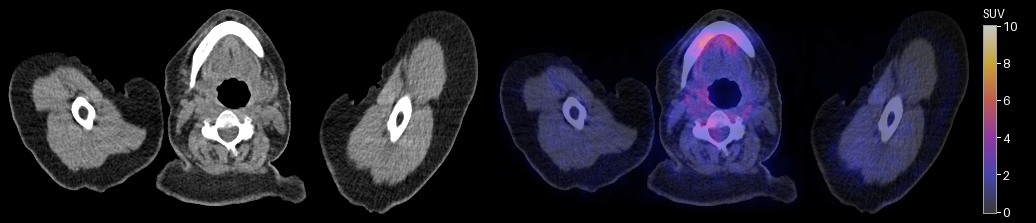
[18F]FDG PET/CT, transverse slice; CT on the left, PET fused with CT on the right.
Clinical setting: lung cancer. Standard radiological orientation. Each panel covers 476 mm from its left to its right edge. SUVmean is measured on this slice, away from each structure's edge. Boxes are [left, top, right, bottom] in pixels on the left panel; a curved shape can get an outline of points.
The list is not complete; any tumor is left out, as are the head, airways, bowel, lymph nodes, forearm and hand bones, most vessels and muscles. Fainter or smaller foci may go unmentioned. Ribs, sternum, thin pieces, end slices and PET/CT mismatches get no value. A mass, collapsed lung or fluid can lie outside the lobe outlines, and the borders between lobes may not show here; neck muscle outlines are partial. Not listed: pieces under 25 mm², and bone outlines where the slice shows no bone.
Level of the middle cervical spine.
The left humerus is at [387, 98, 410, 142], SUVmean 1.1. Right humerus [72, 97, 95, 130]: SUVmean 1.3. Cervical vertebra outline 226,110 234,113 239,124 246,121 246,116 251,119 251,137 241,138 234,145 235,155 225,144 203,132 206,119 211,129 218,116: SUVmean 2.7.
A focus of increased uptake lies at the level of the middle of the neck, over 4 cm in front of the spine, near the midline, at [204, 33, 245, 54]; peak SUV 5.3 in this picture.